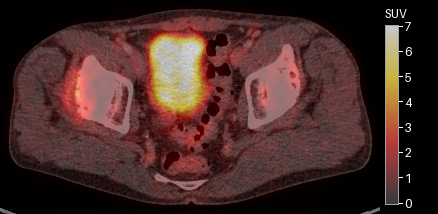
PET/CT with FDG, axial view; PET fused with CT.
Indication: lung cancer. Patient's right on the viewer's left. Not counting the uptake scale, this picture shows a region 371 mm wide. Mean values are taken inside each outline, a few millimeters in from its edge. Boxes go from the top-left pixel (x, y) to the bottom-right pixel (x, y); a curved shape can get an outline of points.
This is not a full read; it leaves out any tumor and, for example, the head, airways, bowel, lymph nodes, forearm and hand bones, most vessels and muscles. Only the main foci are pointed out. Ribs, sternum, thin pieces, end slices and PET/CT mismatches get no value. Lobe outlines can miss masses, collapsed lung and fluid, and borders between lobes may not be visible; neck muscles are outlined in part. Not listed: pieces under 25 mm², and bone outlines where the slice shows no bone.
Pelvis.
[{"structure": "urinary bladder", "location": "(149, 33) to (202, 106)", "uptake": "peak above SUV 7, the top of the scale"}, {"structure": "left external iliac or femoral artery", "location": "(245, 39) to (251, 47)"}, {"structure": "right external iliac or femoral artery", "location": "(123, 44) to (131, 54)"}, {"structure": "left external iliac or femoral vein", "location": "(231, 47) to (245, 66)"}, {"structure": "right external iliac or femoral vein", "location": "(131, 51) to (144, 75)"}, {"structure": "left gluteus maximus", "location": "(212, 119) to (359, 194)", "uptake": "SUVmean 0.6"}, {"structure": "right gluteus maximus", "location": "outline (23, 121) (45, 135) (84, 136) (121, 148) (161, 185) (162, 191) (140, 191) (97, 172) (28, 154) (20, 144)", "uptake": "SUVmean 0.6"}, {"structure": "left gluteus medius", "location": "(302, 50) to (354, 129)", "uptake": "SUVmean 0.7"}, {"structure": "right gluteus medius", "location": "(18, 62) to (56, 132)", "uptake": "SUVmean 0.6"}, {"structure": "left gluteus minimus", "location": "(286, 48) to (319, 120)", "uptake": "SUVmean 0.7"}, {"structure": "right gluteus minimus", "location": "outline (54, 59) (60, 62) (59, 84) (68, 103) (78, 116) (94, 124) (71, 120) (55, 109) (46, 87)", "uptake": "SUVmean 1.1"}, {"structure": "left iliopsoas", "location": "(243, 25) to (304, 67)", "uptake": "SUVmean 0.8"}, {"structure": "right iliopsoas", "location": "(68, 33) to (130, 74)", "uptake": "SUVmean 0.9"}, {"structure": "left ilium and acetabulum", "location": "(246, 45) to (299, 127)", "uptake": "SUVmean 1.1"}, {"structure": "right ilium and acetabulum", "location": "(75, 55) to (131, 132)", "uptake": "SUVmean 1.2"}, {"structure": "coccyx or lowest sacrum", "location": "(171, 176) to (217, 189) and (155, 175) to (168, 181)"}]